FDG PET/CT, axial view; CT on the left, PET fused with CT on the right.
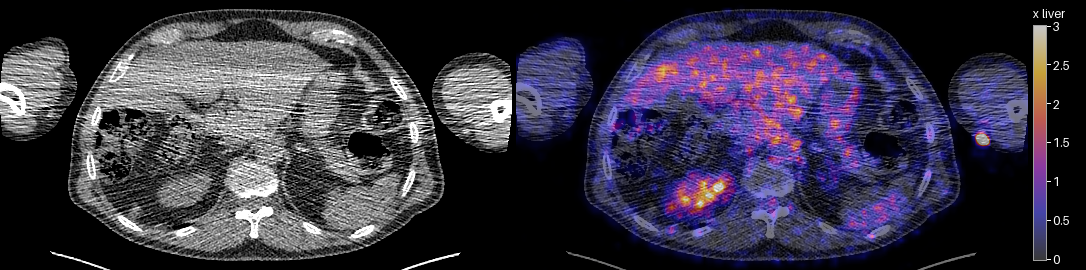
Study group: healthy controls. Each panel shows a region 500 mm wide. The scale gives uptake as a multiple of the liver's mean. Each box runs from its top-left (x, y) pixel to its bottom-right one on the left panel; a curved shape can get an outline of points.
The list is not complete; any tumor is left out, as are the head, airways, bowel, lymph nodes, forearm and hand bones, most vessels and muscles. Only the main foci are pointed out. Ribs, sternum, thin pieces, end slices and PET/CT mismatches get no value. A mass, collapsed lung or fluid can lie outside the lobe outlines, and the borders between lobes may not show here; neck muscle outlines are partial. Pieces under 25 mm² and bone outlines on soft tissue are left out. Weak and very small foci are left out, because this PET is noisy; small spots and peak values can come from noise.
Abdomen.
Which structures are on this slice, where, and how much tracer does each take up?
Right adrenal at (218, 148) to (231, 158). Right kidney, (161, 176) to (208, 205), about 2.2 x liver. Liver (115, 40) to (329, 141): here 1.1 times the whole liver's mean. The pancreas is at (322, 146) to (360, 182), about 0.6 x liver. Spleen (321, 172) to (401, 228): about 0.5 x liver. Stomach with its contents (292, 71) to (343, 144): about 0.8 x liver; in or next to it: up to 2.1 x liver. Aorta (255, 139) to (283, 164): about 0.8 x liver. IVC: (221, 136) to (241, 145). The portal or splenic vein is at outline (227, 93) (232, 99) (225, 102) (220, 118) (215, 119) (211, 124) (198, 121) (195, 116) (205, 114) (213, 103). The left paraspinal muscles are at (260, 215) to (317, 248), about 0.2 x liver. The right paraspinal muscles are at (191, 217) to (248, 247), about 0.2 x liver. Left humerus, (490, 99) to (511, 122), about 0.2 x liver. The right humerus is at (0, 83) to (25, 115), about 0.2 x liver. The vertebra is at (235, 180) to (276, 197) and outline (260, 209) (270, 209) (271, 213) (259, 218) (256, 226) (257, 236) (252, 237) (251, 223) (243, 217) (237, 217) (237, 215) (241, 211) (250, 211) (254, 214). The right ribs are at (111, 63) to (126, 80) and (92, 109) to (99, 123) and (87, 157) to (94, 179) and (118, 217) to (142, 231) and (178, 226) to (196, 234). Left ribs at (391, 80) to (405, 99) and (411, 124) to (417, 142) and (403, 172) to (414, 196) and (303, 223) to (319, 233) and (349, 226) to (373, 237).
Increased uptake in or close to the right kidney lies at (165, 196) to (173, 202) and (180, 180) to (208, 208); highest among them: peak above the display maximum of 3 x liver.
A focus of increased uptake lies in or next to an arm or hand, at (460, 134) to (473, 145); peak above the display maximum of 3 x liver.